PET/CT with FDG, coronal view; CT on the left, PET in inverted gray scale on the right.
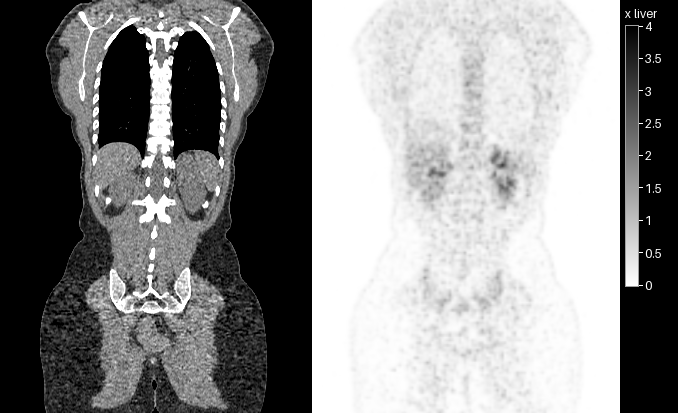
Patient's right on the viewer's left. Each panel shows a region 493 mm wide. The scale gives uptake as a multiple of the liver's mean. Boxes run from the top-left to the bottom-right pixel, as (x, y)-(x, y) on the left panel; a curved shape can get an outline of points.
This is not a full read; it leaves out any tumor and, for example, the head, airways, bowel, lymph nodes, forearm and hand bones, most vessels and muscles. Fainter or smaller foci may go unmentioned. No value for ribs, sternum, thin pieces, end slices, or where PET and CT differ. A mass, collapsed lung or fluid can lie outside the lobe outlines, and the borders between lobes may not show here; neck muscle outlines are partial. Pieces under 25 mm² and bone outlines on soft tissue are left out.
The plane lies in the back part of the trunk.
Left kidney: (178, 155)-(204, 211). Right kidney: (109, 177)-(127, 201). Liver (95, 144)-(139, 189): here 1.0 times the whole liver's mean away from the focus. Left lower lobe (172, 50)-(220, 159): mean uptake 0.3 times the liver's. Right lower lobe (97, 57)-(149, 156): mean uptake 0.4 times the liver's. Left upper lobe (177, 34)-(209, 53): mean uptake 0.2 times the liver's. The right upper lobe is at (101, 28)-(146, 74), mean uptake 0.2 times the liver's. Spleen, (195, 152)-(218, 191), mean uptake 0.8 times the liver's. Left deep back muscles (154, 215)-(193, 290) and (164, 7)-(179, 30): mean uptake 0.3 times the liver's. Right deep back muscles, (112, 212)-(151, 290) and (141, 9)-(158, 30), mean uptake 0.3 times the liver's. The left gluteus maximus is at (164, 278)-(218, 406), mean uptake 0.3 times the liver's. Right gluteus maximus (90, 277)-(141, 406): mean uptake 0.3 times the liver's. Left ilium (175, 268)-(190, 309): mean uptake 0.8 times the liver's. Right ilium (110, 269)-(124, 309): mean uptake 0.7 times the liver's. Sacrum, (122, 277)-(179, 312), mean uptake 0.9 times the liver's. Left scapula: outline (235, 7) (238, 7) (239, 11) (229, 23) (227, 33) (232, 47) (233, 72) (238, 89) (237, 100) (233, 96) (235, 79) (232, 72) (232, 50) (227, 35) (221, 27) (229, 21) and (203, 16)-(213, 24). Right scapula: outline (79, 12) (82, 12) (86, 21) (96, 28) (91, 32) (85, 51) (82, 81) (83, 99) (79, 96) (78, 83) (82, 75) (82, 64) (86, 42) (89, 37) (89, 29) (79, 17) and (104, 18)-(110, 24). Vertebrae (parts of 16 levels) (159, 13)-(162, 17) and (158, 22)-(162, 28) and (145, 26)-(177, 40) and (152, 40)-(155, 52) and (164, 40)-(169, 50) and (152, 60)-(168, 72) and (152, 73)-(169, 87) and (150, 89)-(169, 103) and (150, 105)-(169, 119) and (149, 120)-(169, 135) and (147, 138)-(169, 151) and (145, 157)-(153, 166) and (163, 157)-(170, 166) and (145, 177)-(148, 185) and (164, 177)-(168, 186) and (133, 195)-(175, 222) and (139, 214)-(144, 222) and (166, 215)-(170, 223) and (152, 227)-(156, 238) and (149, 248)-(153, 258) and (148, 264)-(152, 270): mean uptake 0.9 times the liver's. The right ribs are at outline (133, 18) (135, 19) (135, 21) (120, 28) (114, 39) (112, 39) (106, 47) (104, 47) (106, 42) (112, 36) (112, 34) (116, 32) (117, 29) (120, 28) (129, 19) and (137, 28)-(143, 33) and (145, 42)-(150, 49) and (148, 56)-(152, 65) and (97, 62)-(101, 71) and (150, 70)-(151, 78) and (95, 79)-(99, 88) and (93, 94)-(97, 103) and (93, 107)-(97, 116) and (93, 120)-(97, 129) and (93, 135)-(96, 143) and (93, 155)-(95, 164) and (142, 160)-(145, 166) and (95, 186)-(97, 195) and (106, 198)-(110, 203). Left ribs: outline (190, 22) (195, 23) (204, 32) (207, 39) (210, 40) (213, 49) (205, 38) (189, 24) and (177, 28)-(182, 34) and (171, 42)-(176, 49) and (168, 56)-(172, 65) and (216, 63)-(221, 74) and (169, 70)-(171, 78) and (220, 82)-(224, 91) and (221, 97)-(224, 106) and (221, 110)-(224, 119) and (220, 123)-(224, 132) and (219, 136)-(223, 145) and (170, 141)-(172, 145) and (219, 157)-(222, 167) and (169, 161)-(173, 167) and (215, 186)-(218, 195) and (202, 201)-(207, 207).
On PET there is increased uptake at (180, 154)-(185, 162), (185, 160)-(193, 167) and (187, 180)-(199, 191), in or next to the left kidney (brightest of these: peak uptake 2.9 times the liver's mean).
Focal uptake over the liver, at (117, 170)-(131, 175): peak uptake 2.4 times the liver's mean.